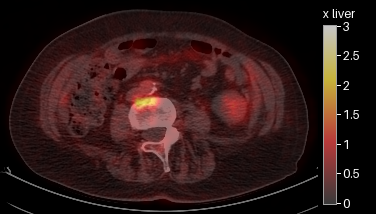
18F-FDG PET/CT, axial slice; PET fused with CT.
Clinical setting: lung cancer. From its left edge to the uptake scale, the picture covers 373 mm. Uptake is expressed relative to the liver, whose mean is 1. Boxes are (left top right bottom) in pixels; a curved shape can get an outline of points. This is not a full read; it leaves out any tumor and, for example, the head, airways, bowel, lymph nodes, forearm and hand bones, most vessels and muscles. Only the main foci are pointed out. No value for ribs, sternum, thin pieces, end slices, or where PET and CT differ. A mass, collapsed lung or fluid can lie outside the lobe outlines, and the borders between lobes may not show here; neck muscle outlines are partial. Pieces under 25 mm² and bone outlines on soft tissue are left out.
Abdominal level.
Left kidney (211 90 246 123): mean uptake 0.8 times the liver's. Aorta at (139 80 155 93). Inferior vena cava: (126 88 142 101). Left deep back muscles, (171 143 213 183), mean uptake 0.3 times the liver's. The right deep back muscles are at (107 153 160 182), mean uptake 0.3 times the liver's. Left psoas, (185 104 208 132), mean uptake 0.3 times the liver's. Right psoas, (110 105 128 140), mean uptake 0.4 times the liver's. The vertebrae (parts of two levels) are at (129 98 179 140) and (136 118 161 128) and (143 135 174 171) and (135 141 142 150), mean uptake 0.6 times the liver's outside the focus.
There is a focus of increased uptake at the edge of the spine (peak uptake 2.2 times the liver's mean), at (137 101 148 103). At the edge of a vertebra, degenerative change or muscle can take up FDG; infection, inflammation or a tumor can look the same.